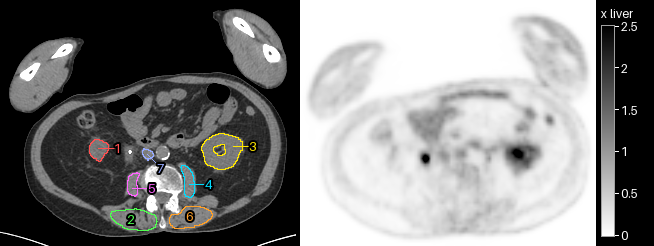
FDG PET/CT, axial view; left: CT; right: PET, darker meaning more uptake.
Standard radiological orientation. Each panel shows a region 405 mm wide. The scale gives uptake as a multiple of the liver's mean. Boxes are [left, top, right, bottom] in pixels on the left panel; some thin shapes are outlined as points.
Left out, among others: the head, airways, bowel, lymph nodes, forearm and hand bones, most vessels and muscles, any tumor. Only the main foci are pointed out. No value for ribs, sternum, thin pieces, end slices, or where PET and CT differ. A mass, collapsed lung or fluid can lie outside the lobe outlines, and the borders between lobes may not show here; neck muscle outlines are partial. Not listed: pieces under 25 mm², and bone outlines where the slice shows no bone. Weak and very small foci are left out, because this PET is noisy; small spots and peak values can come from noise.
Abdomen.
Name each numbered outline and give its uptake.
1: right kidney
2: right deep back muscles, mean uptake 0.4 times the liver's
3: left kidney, mean uptake 1.2 times the liver's
4: left psoas, mean uptake 0.4 times the liver's
5: right psoas, mean uptake 0.3 times the liver's
6: left deep back muscles, mean uptake 0.5 times the liver's
7: inferior vena cava
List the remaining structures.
Aorta: [155, 146, 168, 158]; mean uptake 0.9 times the liver's
Vertebrae (parts of two levels): [146, 165, 182, 212] and [147, 196, 155, 210] and [150, 202, 156, 210] and [166, 202, 173, 210] and [159, 217, 165, 228]; mean uptake 0.6 times the liver's
Increased uptake in or close to the left kidney lies at [211, 148, 223, 159]; peak over 2.5 x liver, where the scale ends.
There is also increased uptake at [122, 154, 128, 162] (peak over 2.5 x liver, where the scale ends).